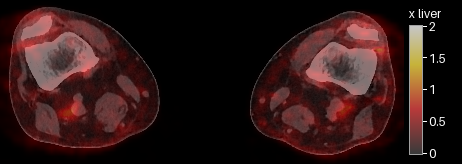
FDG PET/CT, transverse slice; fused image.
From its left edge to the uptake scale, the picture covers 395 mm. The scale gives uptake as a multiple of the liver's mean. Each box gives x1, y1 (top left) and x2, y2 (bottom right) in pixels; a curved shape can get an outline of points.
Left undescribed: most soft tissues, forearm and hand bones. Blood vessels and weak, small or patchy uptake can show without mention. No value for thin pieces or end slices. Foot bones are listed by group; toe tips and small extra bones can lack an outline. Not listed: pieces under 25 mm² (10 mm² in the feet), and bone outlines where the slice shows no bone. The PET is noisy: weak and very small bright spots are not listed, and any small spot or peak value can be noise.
Level of the knees.
| Structure | Location | Uptake |
|---|---|---|
| left femur | x1=306 y1=41 x2=377 y2=94 | mean uptake 0.2 times the liver's |
| right femur | x1=25 y1=32 x2=99 y2=89 | mean uptake 0.2 times the liver's |
| left patella | x1=347 y1=21 x2=380 y2=40 | mean uptake 0.5 times the liver's |
| right patella | x1=20 y1=13 x2=51 y2=38 | mean uptake 0.3 times the liver's |